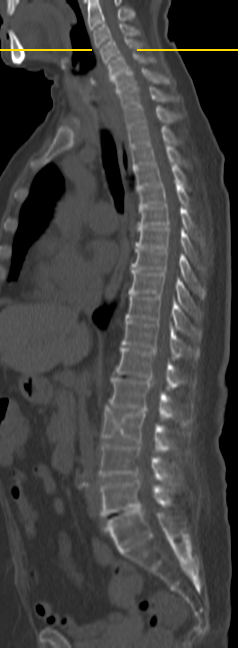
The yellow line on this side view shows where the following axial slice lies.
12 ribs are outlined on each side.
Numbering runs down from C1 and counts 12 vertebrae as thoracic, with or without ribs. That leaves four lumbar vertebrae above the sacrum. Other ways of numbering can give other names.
The line crosses the C4 vertebral body.
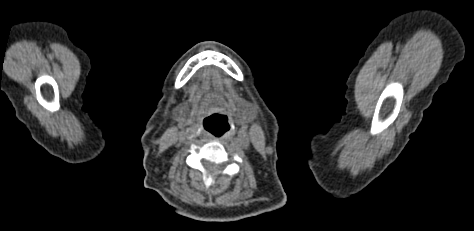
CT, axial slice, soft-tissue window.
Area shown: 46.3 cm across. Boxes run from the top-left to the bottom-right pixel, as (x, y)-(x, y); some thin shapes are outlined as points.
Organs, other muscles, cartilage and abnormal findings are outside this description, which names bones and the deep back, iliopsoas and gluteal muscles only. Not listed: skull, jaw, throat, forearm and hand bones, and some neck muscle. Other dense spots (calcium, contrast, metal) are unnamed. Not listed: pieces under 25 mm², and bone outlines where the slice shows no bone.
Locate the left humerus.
At (372, 81)-(403, 133).
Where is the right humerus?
At (35, 74)-(58, 111).
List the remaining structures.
Part of C5: (226, 164)-(236, 169)
C4 vertebra: (186, 143)-(227, 186) and (224, 166)-(237, 173) and (234, 155)-(240, 162)